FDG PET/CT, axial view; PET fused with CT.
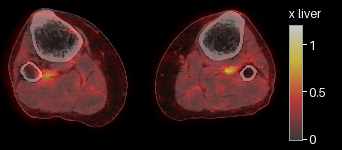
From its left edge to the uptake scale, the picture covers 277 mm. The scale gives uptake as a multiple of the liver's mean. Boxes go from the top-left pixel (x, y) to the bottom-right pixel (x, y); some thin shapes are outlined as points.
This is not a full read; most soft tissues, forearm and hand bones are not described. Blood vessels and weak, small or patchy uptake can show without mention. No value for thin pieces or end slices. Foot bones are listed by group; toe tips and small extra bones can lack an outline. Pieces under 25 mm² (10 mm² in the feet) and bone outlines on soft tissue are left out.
Lower legs.
Structures:
- Left fibula: (241, 65) to (257, 79)
- Right fibula: (19, 62) to (41, 81); about 0.2 x liver
- Left tibia: (199, 10) to (244, 59); about 0.1 x liver
- Right tibia: (30, 8) to (83, 61); about 0.1 x liver